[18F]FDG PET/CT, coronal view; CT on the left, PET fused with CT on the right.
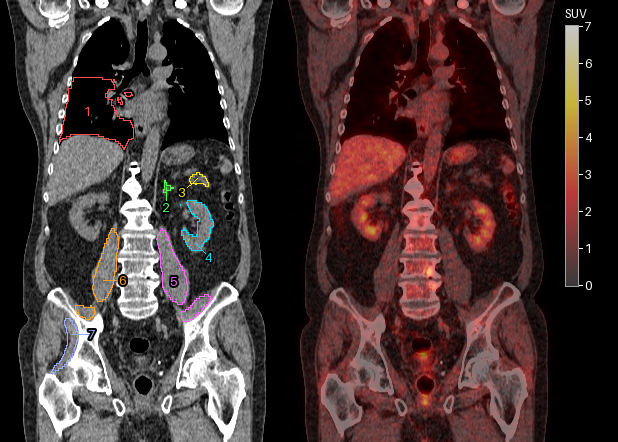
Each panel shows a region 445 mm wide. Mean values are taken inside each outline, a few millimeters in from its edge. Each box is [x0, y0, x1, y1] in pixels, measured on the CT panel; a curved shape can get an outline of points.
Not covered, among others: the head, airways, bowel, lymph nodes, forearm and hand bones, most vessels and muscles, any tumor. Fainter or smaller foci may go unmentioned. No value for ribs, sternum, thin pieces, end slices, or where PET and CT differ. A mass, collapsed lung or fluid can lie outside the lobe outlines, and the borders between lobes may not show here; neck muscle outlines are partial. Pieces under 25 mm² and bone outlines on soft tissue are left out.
The plane lies in the middle of the trunk.
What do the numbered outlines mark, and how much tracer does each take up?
1: right lower lobe, SUVmean 0.5, well below the liver
2: left adrenal gland
3: pancreas, SUVmean 1.1, below the liver
4: left kidney, SUVmean 2.6, similar to the liver
5: left iliopsoas, SUVmean 0.9
6: right iliopsoas, SUVmean 0.9
7: right gluteus minimus, SUVmean 0.9
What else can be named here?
Urinary bladder: [137, 358, 140, 360]
Right kidney: [68, 193, 107, 241]; SUVmean 2.5, similar to the liver
Liver: [48, 135, 122, 205]; SUVmean 2.5
Left lower lobe: [162, 101, 228, 149]; SUVmean 0.4, well below the liver
Left upper lobe: [161, 21, 219, 106]; SUVmean 0.5, well below the liver
Right upper lobe: [73, 21, 128, 80]; SUVmean 0.5, well below the liver
Spleen: [219, 155, 231, 173]; SUVmean 1.5, below the liver
Stomach: [162, 144, 194, 164]; SUVmean 2.1, below the liver
Left atrium: [130, 92, 158, 123]; SUVmean 1.5, below the liver
Aorta: [140, 127, 159, 186] and [148, 45, 166, 59]; SUVmean 1.6, below the liver
Portal and splenic vein: [183, 169, 192, 175]
Pulmonary artery: [153, 67, 169, 80]; SUVmean 1.4, below the liver
Left gluteus medius: [220, 303, 248, 362]; SUVmean 1.0
Right gluteus medius: [35, 303, 61, 377]; SUVmean 0.9
Left gluteus minimus: outline 214,315 218,317 218,344 229,361 228,364 211,347 207,330 208,324; SUVmean 0.8
Left ilium and acetabulum: outline 221,283 229,283 236,290 237,295 235,301 220,308 207,324 208,342 215,352 215,360 203,360 194,364 190,369 190,374 196,385 194,387 183,385 178,389 176,380 181,354 185,347 185,324 202,312 213,299; SUVmean 0.8
Left inferior pubic (ischiopubic) ramus and ischium: [161, 395, 171, 413]; SUVmean 0.8
Right ilium and acetabulum: outline 57,287 60,288 66,296 67,302 70,303 70,306 80,317 87,322 91,322 93,318 98,317 100,329 97,333 97,347 107,373 110,388 108,394 105,390 89,389 87,387 87,373 82,368 77,368 76,370 71,366 70,361 78,342 78,330 75,320 65,310 47,299 47,294 50,290; SUVmean 0.6
Right inferior pubic (ischiopubic) ramus and ischium: [113, 399, 124, 415]; SUVmean 0.5
Sacrum: [120, 303, 156, 317]; SUVmean 1.4
Left clavicle: [175, 0, 185, 8]
Right clavicle: [96, 0, 107, 8]; SUVmean 0.9
Left femur: [189, 358, 244, 441]; SUVmean 0.5
Right femur: [38, 367, 91, 435]; SUVmean 0.5
Left humerus: [210, 0, 242, 14]; SUVmean 0.4
Right humerus: [39, 0, 69, 20]; SUVmean 0.4
Right scapula: [48, 13, 67, 27] and [79, 0, 88, 6]; SUVmean 0.9
Vertebrae (parts of six levels): [130, 180, 138, 184] and [130, 191, 147, 207] and [127, 212, 151, 229] and [121, 234, 154, 254] and [119, 258, 155, 276] and [120, 281, 155, 301]; SUVmean 2.0
Right ribs: [98, 17, 108, 25] and [82, 34, 90, 42] and [73, 56, 77, 65] and [67, 77, 70, 85] and [62, 96, 67, 102] and [59, 110, 63, 119] and [56, 125, 61, 134] and [54, 142, 58, 153] and [48, 163, 52, 173] and [43, 193, 47, 201] and [44, 227, 48, 233]
Left ribs: [177, 19, 187, 27] and [196, 34, 203, 40] and [208, 52, 213, 61] and [214, 71, 218, 78] and [218, 86, 222, 95] and [220, 99, 225, 109] and [223, 118, 229, 128] and [229, 139, 233, 151] and [235, 163, 240, 173] and [239, 193, 242, 203]
Increased uptake in or close to the left kidney lies at [194, 238, 196, 241] and [197, 210, 202, 213]; brightest of these: peak SUV 4.4 in this picture. On PET there is increased uptake at [80, 215, 83, 218] and [87, 228, 91, 233], in or next to the right kidney (highest among them: peak SUV 4.5 in this picture).